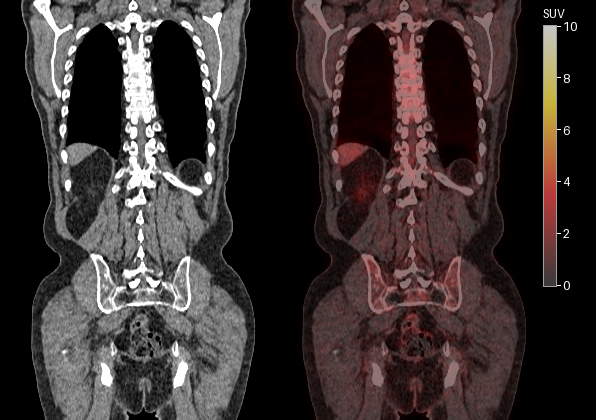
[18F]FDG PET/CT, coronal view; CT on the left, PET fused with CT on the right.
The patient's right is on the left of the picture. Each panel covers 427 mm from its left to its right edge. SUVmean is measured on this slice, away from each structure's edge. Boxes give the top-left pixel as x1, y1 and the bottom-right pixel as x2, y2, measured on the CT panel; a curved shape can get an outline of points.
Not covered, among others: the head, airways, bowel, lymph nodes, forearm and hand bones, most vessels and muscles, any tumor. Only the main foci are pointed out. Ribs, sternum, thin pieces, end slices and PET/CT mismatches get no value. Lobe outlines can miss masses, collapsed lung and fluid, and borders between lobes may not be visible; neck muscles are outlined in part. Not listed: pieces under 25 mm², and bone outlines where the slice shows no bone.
The plane lies in the back part of the trunk.
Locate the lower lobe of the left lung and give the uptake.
At x1=152 y1=45 x2=205 y2=164; mean SUV 0.4, well below the liver.
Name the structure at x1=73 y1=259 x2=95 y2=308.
Right gluteus medius, mean SUV 0.7.
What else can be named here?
Left pelvic bone: x1=171 y1=341 x2=178 y2=355
Left ribs: x1=152 y1=21 x2=161 y2=27 and x1=181 y1=21 x2=192 y2=31 and x1=145 y1=36 x2=151 y2=42 and x1=193 y1=36 x2=199 y2=46 and x1=144 y1=49 x2=148 y2=57 and x1=197 y1=49 x2=203 y2=59 and x1=146 y1=62 x2=149 y2=74 and x1=200 y1=64 x2=207 y2=76 and x1=147 y1=77 x2=151 y2=87 and x1=202 y1=81 x2=209 y2=91 and x1=149 y1=92 x2=152 y2=102 and x1=205 y1=97 x2=210 y2=110 and x1=150 y1=105 x2=155 y2=117 and x1=207 y1=120 x2=213 y2=132 and x1=153 y1=122 x2=160 y2=130 and x1=208 y1=142 x2=213 y2=155 and x1=156 y1=142 x2=163 y2=151 and x1=204 y1=172 x2=210 y2=183 and outline 163,172 168,172 168,173 169,174 173,174 173,175 174,176 175,176 176,179 177,180 179,180 180,183 181,184 182,184 182,185 183,186 187,186 188,187 199,187 199,188 200,189 201,189 201,192 200,192 199,193 199,194 193,194 193,193 192,192 191,192 191,191 190,190 188,190 188,189 187,188 185,188 185,187 184,186 180,186 179,185 174,185 174,184 173,183 171,183 171,182 170,181 169,181 169,180 168,179 167,179 167,178 166,177 165,177
Lower lobe of the right lung: x1=67 y1=60 x2=121 y2=156; mean SUV 0.5, well below the liver
Right ribs: x1=106 y1=22 x2=114 y2=29 and x1=76 y1=28 x2=88 y2=38 and x1=119 y1=37 x2=124 y2=44 and x1=69 y1=47 x2=74 y2=55 and x1=122 y1=51 x2=126 y2=59 and x1=65 y1=60 x2=70 y2=70 and x1=123 y1=64 x2=127 y2=74 and x1=64 y1=75 x2=70 y2=83 and x1=123 y1=79 x2=127 y2=87 and x1=62 y1=90 x2=69 y2=100 and x1=125 y1=94 x2=128 y2=100 and x1=61 y1=107 x2=67 y2=117 and x1=126 y1=109 x2=129 y2=117 and x1=125 y1=122 x2=130 y2=132 and x1=59 y1=126 x2=65 y2=136 and x1=123 y1=142 x2=128 y2=151 and x1=61 y1=150 x2=66 y2=162 and x1=116 y1=169 x2=123 y2=177 and x1=65 y1=180 x2=70 y2=190
Right ischium: x1=101 y1=364 x2=111 y2=385; mean SUV 0.8
Left gluteus medius: x1=189 y1=261 x2=211 y2=314; mean SUV 0.7
Vertebrae (parts of 17 levels): x1=129 y1=0 x2=136 y2=10 and x1=125 y1=13 x2=140 y2=23 and x1=114 y1=21 x2=129 y2=31 and x1=137 y1=21 x2=150 y2=31 and x1=139 y1=36 x2=143 y2=51 and x1=126 y1=37 x2=131 y2=53 and x1=126 y1=52 x2=146 y2=68 and x1=126 y1=69 x2=147 y2=81 and x1=128 y1=82 x2=149 y2=95 and x1=128 y1=97 x2=150 y2=110 and x1=131 y1=112 x2=150 y2=125 and x1=146 y1=126 x2=152 y2=136 and x1=130 y1=127 x2=136 y2=138 and x1=145 y1=139 x2=155 y2=160 and x1=129 y1=141 x2=136 y2=153 and x1=126 y1=156 x2=159 y2=186 and x1=126 y1=178 x2=132 y2=188 and x1=151 y1=180 x2=154 y2=186 and x1=112 y1=184 x2=119 y2=192 and x1=131 y1=189 x2=145 y2=205 and x1=125 y1=199 x2=130 y2=205 and x1=136 y1=210 x2=142 y2=224 and x1=137 y1=229 x2=142 y2=239 and x1=137 y1=247 x2=143 y2=258 and x1=126 y1=262 x2=146 y2=276; mean SUV 1.7
Left paraspinal muscles: x1=144 y1=178 x2=185 y2=267 and x1=137 y1=0 x2=154 y2=16; mean SUV 0.8
Left ischium: x1=174 y1=360 x2=187 y2=387; mean SUV 0.9
Upper lobe of the right lung: x1=75 y1=24 x2=119 y2=66; mean SUV 0.4, well below the liver
Liver: x1=67 y1=142 x2=96 y2=164; mean SUV 2.1
Right gluteus maximus: x1=42 y1=289 x2=88 y2=419; mean SUV 0.6
Left gluteus maximus: x1=195 y1=289 x2=243 y2=419; mean SUV 0.6
Sacrum: x1=112 y1=281 x2=175 y2=310 and x1=146 y1=277 x2=159 y2=286 and x1=129 y1=277 x2=138 y2=288 and x1=159 y1=272 x2=162 y2=275; mean SUV 0.9
Right paraspinal muscles: x1=103 y1=202 x2=136 y2=269 and x1=110 y1=0 x2=127 y2=20; mean SUV 0.8
Upper lobe of the left lung: x1=153 y1=22 x2=191 y2=48; mean SUV 0.3, well below the liver
Left scapula: outline 216,11 220,13 220,20 217,26 217,35 220,43 220,83 217,95 214,98 213,94 217,85 219,66 218,39 210,24 203,20 203,15 212,17; mean SUV 0.8
Right iliac bone: x1=90 y1=253 x2=113 y2=312; mean SUV 1.4
Left iliac bone: x1=174 y1=257 x2=189 y2=310; mean SUV 1.3
Right pelvic bone: x1=110 y1=347 x2=114 y2=355
Right scapula: outline 35,0 49,0 48,10 58,28 64,28 68,24 70,26 69,29 65,29 57,37 55,43 53,80 59,90 58,96 51,78 54,30 51,29 42,13 37,10 34,5; mean SUV 0.7